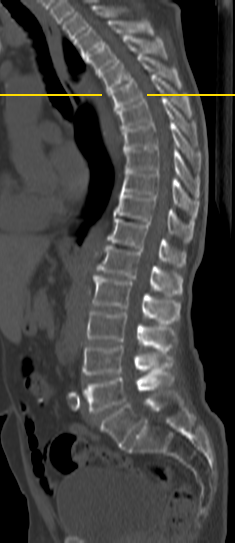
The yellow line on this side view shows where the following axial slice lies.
The line runs through the body of T6.
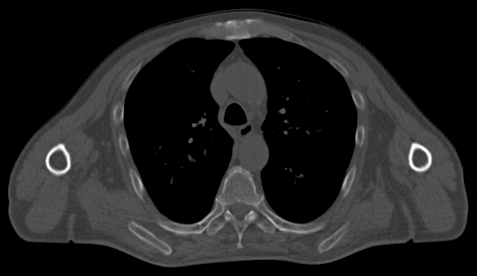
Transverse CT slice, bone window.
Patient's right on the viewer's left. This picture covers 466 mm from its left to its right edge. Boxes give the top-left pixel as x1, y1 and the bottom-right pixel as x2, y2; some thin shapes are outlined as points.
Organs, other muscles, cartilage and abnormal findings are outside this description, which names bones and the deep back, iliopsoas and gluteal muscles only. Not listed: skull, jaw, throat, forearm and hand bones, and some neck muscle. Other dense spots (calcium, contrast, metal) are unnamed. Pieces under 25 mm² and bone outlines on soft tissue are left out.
| Structure | Location |
|---|---|
| T6 vertebra | x1=218 y1=167 x2=259 y2=204 and x1=232 y1=216 x2=256 y2=238 |
| part of T7 | x1=258 y1=221 x2=274 y2=232 and x1=208 y1=221 x2=222 y2=234 and x1=224 y1=210 x2=234 y2=220 and x1=244 y1=212 x2=256 y2=220 |
| left 3rd rib | x1=329 y1=59 x2=348 y2=77 |
| left 4th rib | x1=352 y1=92 x2=364 y2=109 |
| left 5th rib | x1=355 y1=125 x2=364 y2=146 |
| left 6th rib | x1=341 y1=167 x2=354 y2=197 |
| left 7th rib | outline 262,199 272,213 285,221 322,226 310,232 279,229 258,211 257,205 |
| right 3rd rib | x1=123 y1=65 x2=139 y2=89 |
| right 4th rib | x1=114 y1=105 x2=123 y2=123 |
| right 5th rib | x1=120 y1=136 x2=128 y2=155 |
| right 6th rib | x1=131 y1=170 x2=143 y2=200 |
| right 7th rib | outline 216,199 223,206 223,212 201,232 178,234 160,224 160,221 195,224 214,209 |
| sternum | x1=216 y1=19 x2=255 y2=39 |
| left humerus | x1=408 y1=142 x2=432 y2=172 |
| right humerus | x1=45 y1=143 x2=70 y2=176 |
| left scapula | x1=319 y1=225 x2=345 y2=251 |
| right scapula | outline 131,221 166,243 171,249 170,253 165,254 138,237 128,226 |
| left deep back muscles | x1=246 y1=227 x2=279 y2=244 |
| right deep back muscles | x1=204 y1=227 x2=234 y2=246 |